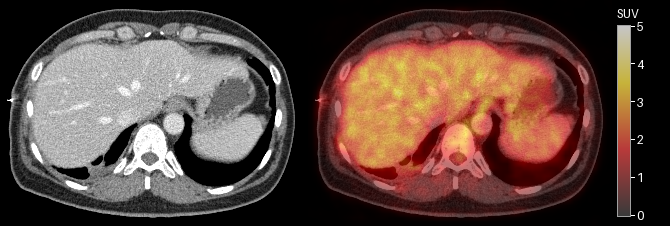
FDG PET/CT, axial slice; CT on the left, PET fused with CT on the right.
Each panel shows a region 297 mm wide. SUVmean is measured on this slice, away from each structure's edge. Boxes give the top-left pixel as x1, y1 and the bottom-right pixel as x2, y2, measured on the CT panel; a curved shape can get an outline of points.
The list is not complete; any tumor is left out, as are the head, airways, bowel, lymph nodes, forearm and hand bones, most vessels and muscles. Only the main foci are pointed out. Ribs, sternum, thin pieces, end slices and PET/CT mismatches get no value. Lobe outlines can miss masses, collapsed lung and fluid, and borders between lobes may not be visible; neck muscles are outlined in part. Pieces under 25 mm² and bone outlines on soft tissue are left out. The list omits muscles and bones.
Level of the lung bases and upper abdomen.
| Structure | Location | Uptake |
|---|---|---|
| liver | x1=33 y1=40 x2=240 y2=167 | SUVmean 2.7 |
| left lower lobe | outline 184,115 189,119 186,140 189,150 204,162 223,165 246,159 272,117 274,119 270,141 259,164 237,181 217,185 195,181 178,159 175,143 186,125 and outline 254,59 259,60 270,72 271,81 274,85 274,110 271,105 269,85 263,75 247,62 | SUVmean 0.8, well below the liver |
| right lower lobe | outline 130,126 133,128 119,156 111,164 94,164 95,160 103,157 and x1=60 y1=168 x2=88 y2=178 | - |
| spleen | x1=194 y1=114 x2=262 y2=161 | SUVmean 2.2, below the liver |
| stomach | x1=192 y1=68 x2=254 y2=131 | SUVmean 2.1, below the liver |
| aorta | x1=163 y1=112 x2=183 y2=134 | SUVmean 2.0, below the liver |
| inferior vena cava | x1=117 y1=108 x2=140 y2=127 | SUVmean 1.7, below the liver |